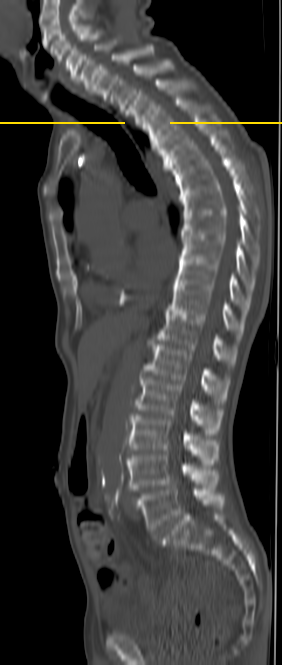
Sagittal CT along the spine; the yellow line, broken over the vertebra, marks the level of the next picture.
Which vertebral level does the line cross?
The line runs through the body of T3.
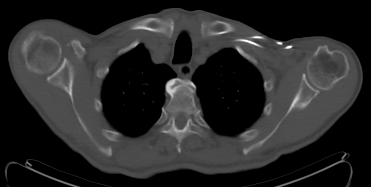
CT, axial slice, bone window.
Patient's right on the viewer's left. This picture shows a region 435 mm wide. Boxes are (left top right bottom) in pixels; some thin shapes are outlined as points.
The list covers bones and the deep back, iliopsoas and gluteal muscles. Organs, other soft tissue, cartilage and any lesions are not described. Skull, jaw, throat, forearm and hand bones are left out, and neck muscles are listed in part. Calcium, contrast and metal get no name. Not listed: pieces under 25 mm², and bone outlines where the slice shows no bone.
Structures:
- Part of T2: (172 78 194 86)
- T3 vertebra: (167 85 196 113)
- Part of T4: (159 116 206 141)
- Left 1st rib: (236 47 256 64)
- Left 2nd rib: (264 81 271 91)
- Left 3rd rib: (264 104 270 115)
- Left 4th rib: (240 130 256 141) and (194 110 209 132)
- Right 1st rib: (118 37 141 54)
- Right 2nd rib: (97 68 108 78)
- Right 3rd rib: (95 100 101 111)
- Right 4th rib: (104 130 120 141) and (155 108 167 125)
- Left clavicle: (201 22 235 35)
- Right clavicle: (130 18 173 35)
- Left humerus: (307 46 349 90)
- Right humerus: (22 33 62 73)
- Left scapula: outline 303,73 319,92 304,107 293,108 258,147 245,153 245,146 264,138 286,114
- Right scapula: outline 74,40 84,49 81,60 75,63 74,104 93,137 99,143 111,146 110,154 100,150 90,139 69,95 47,79 63,57 72,57 71,42
- Left deep back muscles: (183 135 205 152)
- Right deep back muscles: (149 135 175 154)